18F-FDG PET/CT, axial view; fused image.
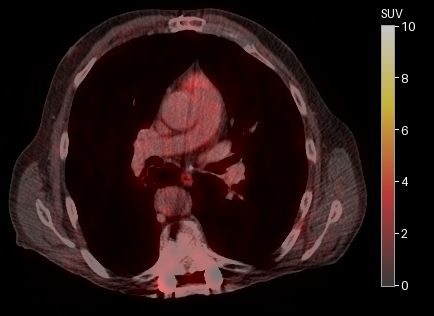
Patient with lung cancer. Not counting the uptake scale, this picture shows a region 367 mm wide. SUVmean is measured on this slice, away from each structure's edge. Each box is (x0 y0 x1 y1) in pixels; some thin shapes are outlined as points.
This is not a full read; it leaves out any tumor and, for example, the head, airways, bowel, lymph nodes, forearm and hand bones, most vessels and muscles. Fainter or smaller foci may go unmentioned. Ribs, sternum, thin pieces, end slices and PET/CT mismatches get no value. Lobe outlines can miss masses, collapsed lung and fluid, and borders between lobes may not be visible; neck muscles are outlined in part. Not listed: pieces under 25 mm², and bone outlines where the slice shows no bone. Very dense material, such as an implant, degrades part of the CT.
Thoracic level.
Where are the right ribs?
At (75 59 94 86) and (61 133 68 158) and (67 197 77 227) and (82 251 108 276) and (136 257 162 280).
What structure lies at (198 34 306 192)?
Left upper lobe, SUVmean 0.5.
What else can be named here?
Right scapula: outline 37,200 48,210 55,230 62,237 71,241 74,246 66,244 41,220 36,208
Left scapula: outline 334,201 340,204 340,215 327,226 312,253 303,259 303,255 314,245 323,231
Left ribs: (244 45 274 69) and (290 85 306 113) and (306 140 315 161) and (301 193 311 216) and (278 230 298 260) and (211 253 250 270)
Pulmonary artery: outline 196,76 214,85 222,97 220,119 214,132 191,149 168,155 142,156 139,147 146,140 177,136 195,126 199,115 193,81 and (229 165 245 184); SUVmean 2.1
Right upper lobe: (66 31 197 173); SUVmean 0.4
Right lower lobe: (67 164 178 272); SUVmean 0.5
Left lower lobe: (192 173 302 261); SUVmean 0.5
Vertebrae (parts of three levels): (189 228 198 243) and (162 231 166 241) and (173 234 201 264) and (167 259 204 275)
Right middle lobe: (95 131 135 167)
Aorta: (162 91 189 127) and (158 190 191 212); SUVmean 1.9
Sternum: (169 16 204 31)